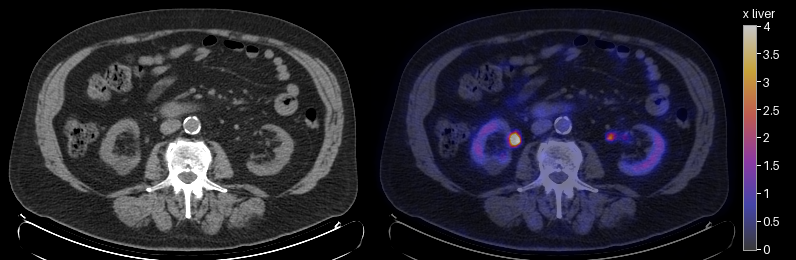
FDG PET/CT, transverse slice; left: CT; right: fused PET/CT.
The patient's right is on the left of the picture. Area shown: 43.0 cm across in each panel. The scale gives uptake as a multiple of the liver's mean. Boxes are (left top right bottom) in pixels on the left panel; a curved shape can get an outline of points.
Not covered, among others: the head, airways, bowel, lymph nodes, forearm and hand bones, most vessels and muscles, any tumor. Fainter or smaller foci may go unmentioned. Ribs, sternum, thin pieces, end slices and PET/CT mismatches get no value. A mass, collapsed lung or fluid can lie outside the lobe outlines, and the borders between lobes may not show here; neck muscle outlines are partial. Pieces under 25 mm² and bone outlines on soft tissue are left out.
Abdominal level.
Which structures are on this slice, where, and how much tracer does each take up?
Left kidney outline 267,124 285,130 292,138 293,150 278,172 259,175 249,170 248,162 262,165 274,160 275,148 281,143 274,132 264,127: about 1.1 x liver. Right kidney (99 119 139 172): about 0.8 x liver. Aorta (182 118 199 133): about 0.6 x liver. The IVC is at (161 119 180 133), about 0.6 x liver. The left paraspinal muscles are at (194 193 259 230), about 0.3 x liver. The right paraspinal muscles are at (116 193 183 228), about 0.3 x liver. Left psoas muscle, (213 145 231 178), about 0.2 x liver. Right psoas muscle, (146 148 160 179), about 0.3 x liver. Vertebrae (parts of two levels), outline 178,142 203,144 210,156 205,176 226,188 226,192 203,186 199,190 192,188 188,198 189,217 186,216 183,188 176,188 171,184 147,190 164,181 170,174 167,151 172,144 and (194 189 198 195), about 0.4 x liver.
On PET there is increased uptake at (138 132 149 146), in or next to the right kidney (peak above the display maximum of 4 x liver).
There is also increased uptake at (237 134 241 139) (up to 2.8 x liver).